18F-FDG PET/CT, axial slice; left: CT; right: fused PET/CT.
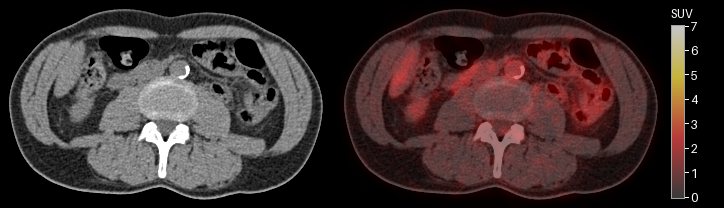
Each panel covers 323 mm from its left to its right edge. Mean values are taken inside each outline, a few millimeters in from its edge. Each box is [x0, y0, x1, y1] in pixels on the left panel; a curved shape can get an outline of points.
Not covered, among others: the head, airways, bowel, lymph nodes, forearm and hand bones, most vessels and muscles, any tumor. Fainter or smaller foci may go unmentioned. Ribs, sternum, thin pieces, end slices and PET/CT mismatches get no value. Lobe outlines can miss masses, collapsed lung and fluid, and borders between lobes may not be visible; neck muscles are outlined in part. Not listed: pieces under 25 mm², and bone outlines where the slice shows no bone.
The slice passes through the abdomen.
[{"structure": "right kidney", "location": "[70, 98, 92, 120]"}, {"structure": "liver", "location": "[54, 41, 84, 96]", "uptake": "SUVmean 1.8"}, {"structure": "aorta", "location": "[170, 60, 189, 77]", "uptake": "SUVmean 1.8"}, {"structure": "inferior vena cava", "location": "[145, 70, 161, 77]"}, {"structure": "left deep back muscles", "location": "[171, 141, 236, 185]", "uptake": "SUVmean 0.7"}, {"structure": "right deep back muscles", "location": "[91, 140, 155, 182]", "uptake": "SUVmean 0.6"}, {"structure": "left psoas", "location": "[197, 90, 229, 132]", "uptake": "SUVmean 0.9"}, {"structure": "right psoas", "location": "[100, 87, 136, 129]", "uptake": "SUVmean 0.8"}, {"structure": "vertebrae (parts of two levels)", "location": "[139, 123, 155, 140] and [176, 124, 189, 139] and outline 153,129 159,133 164,143 176,130 184,138 184,142 174,142 167,149 164,176 159,176 159,147 155,142 147,140 148,133"}]